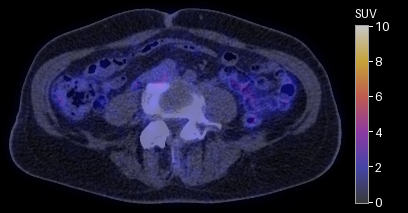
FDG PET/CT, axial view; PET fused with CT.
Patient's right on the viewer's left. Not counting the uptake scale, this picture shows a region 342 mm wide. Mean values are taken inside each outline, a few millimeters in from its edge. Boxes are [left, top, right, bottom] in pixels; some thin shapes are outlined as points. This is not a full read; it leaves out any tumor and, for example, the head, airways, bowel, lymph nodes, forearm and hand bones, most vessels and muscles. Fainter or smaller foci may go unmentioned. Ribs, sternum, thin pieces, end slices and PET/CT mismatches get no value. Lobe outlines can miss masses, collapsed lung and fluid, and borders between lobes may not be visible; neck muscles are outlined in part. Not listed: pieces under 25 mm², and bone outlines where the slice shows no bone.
The slice passes through the abdomen.
| Structure | Location | Uptake |
|---|---|---|
| left common iliac artery | [184, 69, 197, 81] | - |
| right common iliac artery | [158, 59, 175, 73] | - |
| left common iliac vein | [161, 72, 180, 79] | - |
| right common iliac vein | [147, 68, 161, 79] | - |
| left deep back muscles | [184, 139, 237, 182] | SUVmean 0.8 |
| right deep back muscles | [113, 140, 169, 184] | SUVmean 0.6 |
| left psoas | [201, 82, 235, 121] | SUVmean 1.0 |
| right psoas | [105, 89, 138, 124] | SUVmean 0.9 |
| vertebrae (parts of two levels) | [142, 85, 166, 113] and outline 193,96 203,97 204,118 220,123 218,130 205,131 203,138 198,138 195,131 184,130 190,121 186,116 165,116 186,105 and [141, 120, 167, 145] and [145, 131, 166, 147] and [181, 131, 195, 138] | SUVmean 1.3 |